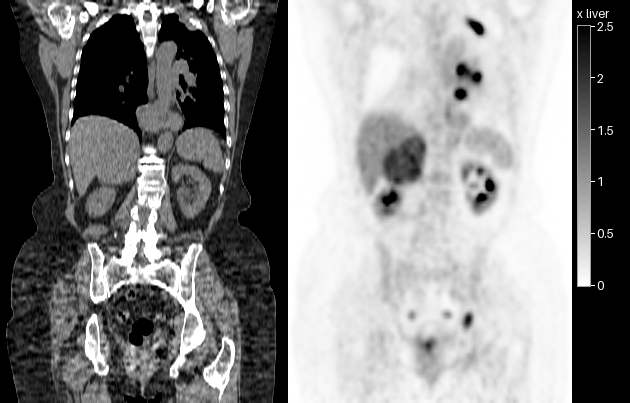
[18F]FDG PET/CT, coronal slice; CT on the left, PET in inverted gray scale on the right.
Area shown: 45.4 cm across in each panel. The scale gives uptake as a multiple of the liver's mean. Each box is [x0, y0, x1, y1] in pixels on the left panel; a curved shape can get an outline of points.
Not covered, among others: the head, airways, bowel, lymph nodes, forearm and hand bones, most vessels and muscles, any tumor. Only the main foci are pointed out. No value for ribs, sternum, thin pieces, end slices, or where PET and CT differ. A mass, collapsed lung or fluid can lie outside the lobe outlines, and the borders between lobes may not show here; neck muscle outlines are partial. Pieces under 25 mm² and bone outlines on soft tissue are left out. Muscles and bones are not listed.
The plane lies in the back part of the trunk.
Left kidney, [171, 162, 211, 218], mean uptake 1.5 times the liver's. Right kidney [86, 187, 115, 215]: mean uptake 2.0 times the liver's. Liver [70, 116, 137, 196]: here 1.1 times the whole liver's mean. Left lower lobe, [179, 84, 224, 136], mean uptake 0.3 times the liver's. The right lower lobe is at [72, 56, 147, 133], mean uptake 0.4 times the liver's. Left upper lobe, [159, 16, 222, 93], mean uptake 0.3 times the liver's. Right upper lobe [87, 16, 143, 61]: mean uptake 0.3 times the liver's. Spleen, [176, 128, 224, 171], mean uptake 0.7 times the liver's. Aorta [156, 41, 177, 108] and [157, 131, 173, 152]: mean uptake 0.8 times the liver's. Pulmonary artery: [176, 62, 183, 68].
Increased uptake in or close to the left kidney lies at [188, 194, 198, 202], [190, 169, 193, 171] and [198, 178, 205, 190]; highest among them: peak over 2.5 x liver, where the scale ends. On PET there is increased uptake at [94, 191, 109, 205], in or next to the right kidney (peak over 2.5 x liver, where the scale ends).
There is a focus of increased uptake in the left lung field, in or next to the left upper lobe (peak over 2.5 x liver, where the scale ends), at [179, 19, 195, 33]. A focus of increased uptake lies in the chest, left of the midline, next to the aorta and the left lower lobe, at [167, 87, 179, 99]; peak over 2.5 x liver, where the scale ends. A focus of increased uptake lies in the chest, left of the midline, next to the aorta and the left upper lobe, at [169, 66, 193, 83]; peak over 2.5 x liver, where the scale ends. There is a focus of increased uptake in the lower chest or upper abdomen, right of the midline (peak uptake 2.0 times the liver's mean), at [116, 150, 119, 155].
There is also increased uptake at [178, 316, 181, 324] (peak uptake 2.4 times the liver's mean), outside the named organs. Uptake is also increased at [121, 156, 131, 174] and [107, 178, 111, 180] (highest among them: peak uptake 2.3 times the liver's mean).